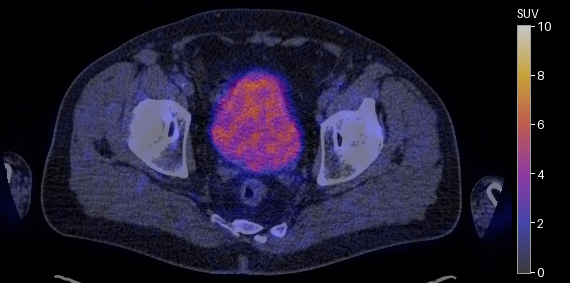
FDG PET/CT, axial slice; PET fused with CT.
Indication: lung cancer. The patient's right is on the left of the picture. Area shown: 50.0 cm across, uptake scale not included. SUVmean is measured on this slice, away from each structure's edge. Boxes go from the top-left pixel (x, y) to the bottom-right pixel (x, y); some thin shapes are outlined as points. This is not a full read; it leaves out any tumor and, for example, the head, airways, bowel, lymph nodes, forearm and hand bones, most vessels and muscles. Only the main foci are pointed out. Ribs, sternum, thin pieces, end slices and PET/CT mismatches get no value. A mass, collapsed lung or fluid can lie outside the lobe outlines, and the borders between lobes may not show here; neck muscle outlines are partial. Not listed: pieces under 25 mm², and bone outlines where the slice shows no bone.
Pelvic level.
[{"structure": "bladder", "location": "(213, 72) to (299, 171)", "uptake": "SUV up to 6.6 here"}, {"structure": "left external iliac or femoral artery", "location": "(328, 87) to (337, 97)"}, {"structure": "right external iliac or femoral artery", "location": "(174, 75) to (185, 84)"}, {"structure": "left external iliac or femoral vein", "location": "(317, 92) to (330, 109)"}, {"structure": "right external iliac or femoral vein", "location": "(181, 81) to (194, 95)"}, {"structure": "left gluteus maximus", "location": "(278, 173) to (436, 249)", "uptake": "mean SUV 0.8"}, {"structure": "right gluteus maximus", "location": "(74, 159) to (219, 244)", "uptake": "mean SUV 0.6"}, {"structure": "left gluteus medius", "location": "(389, 90) to (436, 178)", "uptake": "mean SUV 0.8"}, {"structure": "right gluteus medius", "location": "(74, 79) to (108, 163)", "uptake": "mean SUV 0.8"}, {"structure": "left gluteus minimus", "location": "(372, 92) to (402, 167)", "uptake": "mean SUV 0.9"}, {"structure": "right gluteus minimus", "location": "outline (115, 98) (117, 131) (136, 160) (112, 149) (104, 135) (107, 113)", "uptake": "mean SUV 0.9"}, {"structure": "left iliopsoas muscle", "location": "(329, 68) to (377, 109)", "uptake": "mean SUV 1.0"}, {"structure": "right iliopsoas muscle", "location": "(143, 65) to (179, 98)", "uptake": "mean SUV 0.9"}, {"structure": "left iliac bone and acetabulum", "location": "(317, 98) to (382, 184)", "uptake": "mean SUV 1.0"}, {"structure": "right iliac bone and acetabulum", "location": "(131, 99) to (190, 177)", "uptake": "mean SUV 0.9"}, {"structure": "sacrum", "location": "outline (212, 215) (219, 216) (224, 224) (231, 224) (238, 219) (259, 224) (265, 240) (255, 240) (256, 232) (234, 234) (217, 221) (212, 221) and (271, 222) to (287, 235)", "uptake": "mean SUV 1.7"}, {"structure": "right femur", "location": "(127, 114) to (161, 142)", "uptake": "mean SUV 0.7"}]